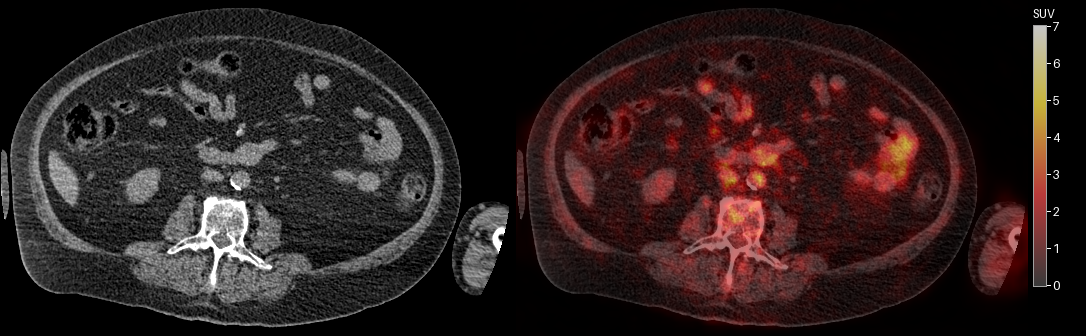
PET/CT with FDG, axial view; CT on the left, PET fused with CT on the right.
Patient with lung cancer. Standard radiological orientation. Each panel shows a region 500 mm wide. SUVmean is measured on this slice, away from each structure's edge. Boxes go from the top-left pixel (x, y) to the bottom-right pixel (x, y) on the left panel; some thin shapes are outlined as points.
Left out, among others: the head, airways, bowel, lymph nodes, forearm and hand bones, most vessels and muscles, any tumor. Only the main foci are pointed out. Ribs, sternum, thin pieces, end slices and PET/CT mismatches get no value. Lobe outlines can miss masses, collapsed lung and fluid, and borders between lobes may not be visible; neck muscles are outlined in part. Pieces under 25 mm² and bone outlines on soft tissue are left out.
Abdomen.
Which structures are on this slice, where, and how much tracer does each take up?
On this slice:
- Right kidney: (126, 169) to (159, 203)
- Liver: (49, 152) to (77, 203)
- Aorta: (231, 170) to (250, 189); SUVmean about 3.3
- Inferior vena cava: (203, 169) to (223, 180)
- Left deep back muscles: (220, 263) to (287, 302); SUVmean about 0.9
- Right deep back muscles: (140, 252) to (210, 292); SUVmean about 0.9
- Left psoas: (252, 206) to (279, 251); SUVmean about 1.1
- Right psoas: (164, 198) to (193, 238); SUVmean about 1.2
- Vertebra: outline (215, 198) (243, 202) (247, 216) (243, 246) (270, 268) (261, 268) (247, 258) (241, 260) (224, 251) (217, 259) (212, 283) (215, 253) (211, 246) (196, 249) (186, 246) (176, 252) (167, 252) (184, 238) (200, 232) (204, 205); SUVmean about 2.4